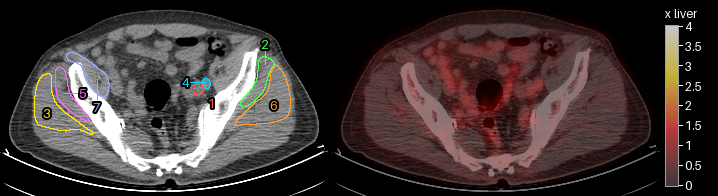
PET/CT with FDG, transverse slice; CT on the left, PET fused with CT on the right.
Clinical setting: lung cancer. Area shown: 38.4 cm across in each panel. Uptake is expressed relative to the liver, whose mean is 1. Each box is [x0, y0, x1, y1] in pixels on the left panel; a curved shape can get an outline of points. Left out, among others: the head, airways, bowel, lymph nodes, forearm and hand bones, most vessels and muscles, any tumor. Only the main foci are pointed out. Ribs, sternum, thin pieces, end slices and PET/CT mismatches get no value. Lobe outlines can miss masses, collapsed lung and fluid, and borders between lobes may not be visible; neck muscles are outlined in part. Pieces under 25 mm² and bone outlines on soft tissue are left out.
The slice passes through the pelvis.
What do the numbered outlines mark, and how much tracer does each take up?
1: left iliac vein
2: left gluteus minimus, mean uptake 0.3 times the liver's
3: right gluteus medius, mean uptake 0.3 times the liver's
4: left iliac artery
5: right gluteus minimus, mean uptake 0.4 times the liver's
6: left gluteus medius, mean uptake 0.3 times the liver's
7: right iliopsoas, mean uptake 0.3 times the liver's
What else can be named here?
Right iliac artery: [110, 71, 118, 80]
Right iliac vein: [111, 81, 122, 94]
Left gluteus maximus: [202, 121, 290, 169]; mean uptake 0.2 times the liver's
Right gluteus maximus: outline 38,126 90,139 133,168 134,173 124,174 53,147 41,138; mean uptake 0.3 times the liver's
Left iliopsoas: [209, 40, 253, 89]; mean uptake 0.3 times the liver's
Left ilium: outline 254,50 257,51 253,83 236,103 214,143 206,148 205,110 214,97 237,78 245,56; mean uptake 0.3 times the liver's
Right ilium: outline 75,63 80,65 82,76 90,89 110,107 117,118 120,127 118,138 125,156 114,149 74,97 69,68; mean uptake 0.5 times the liver's
Sacrum: outline 202,110 205,152 195,166 180,161 180,172 176,172 174,167 162,168 158,175 158,165 153,162 143,170 129,162 126,154 128,149 145,160 192,153 201,142 199,116; mean uptake 0.5 times the liver's